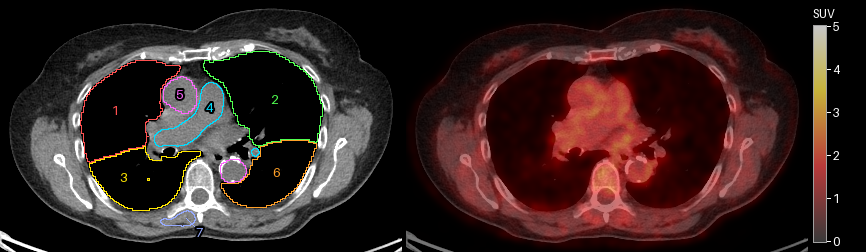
18F-FDG PET/CT, transverse slice; left: CT; right: fused PET/CT.
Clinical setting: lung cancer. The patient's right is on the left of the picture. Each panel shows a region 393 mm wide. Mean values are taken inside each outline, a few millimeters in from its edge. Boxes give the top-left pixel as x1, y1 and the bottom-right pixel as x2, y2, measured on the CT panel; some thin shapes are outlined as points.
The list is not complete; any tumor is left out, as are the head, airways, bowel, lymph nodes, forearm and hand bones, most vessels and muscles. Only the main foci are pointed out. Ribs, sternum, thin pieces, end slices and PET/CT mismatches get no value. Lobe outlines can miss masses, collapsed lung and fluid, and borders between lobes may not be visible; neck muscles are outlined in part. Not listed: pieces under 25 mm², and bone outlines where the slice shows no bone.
The slice passes through the chest.
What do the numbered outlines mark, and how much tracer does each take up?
1: right upper lobe, SUVmean about 0.4
2: left upper lobe, SUVmean about 0.5
3: right lower lobe, SUVmean about 0.7
4: pulmonary artery, SUVmean about 1.8
5: aorta, SUVmean about 1.8
6: left lower lobe, SUVmean about 0.6
7: right deep back muscles, SUVmean about 1.5
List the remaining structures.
Left deep back muscles: x1=205 y1=211 x2=241 y2=227; SUVmean about 1.5
Left scapula: x1=314 y1=138 x2=346 y2=196
Right scapula: x1=54 y1=154 x2=91 y2=207
Sternum: x1=179 y1=48 x2=213 y2=60
Vertebrae (parts of two levels): outline 197,161 210,169 213,197 229,213 212,207 200,212 186,207 169,217 168,210 185,198 186,173 and x1=197 y1=213 x2=202 y2=221; SUVmean about 2.1
Right ribs: x1=137 y1=53 x2=144 y2=58 and x1=77 y1=86 x2=89 y2=103 and x1=73 y1=114 x2=79 y2=128 and x1=75 y1=141 x2=83 y2=162 and x1=89 y1=178 x2=121 y2=213
Left ribs: x1=304 y1=67 x2=319 y2=82 and x1=321 y1=96 x2=329 y2=112 and x1=318 y1=129 x2=326 y2=149 and x1=286 y1=166 x2=314 y2=205